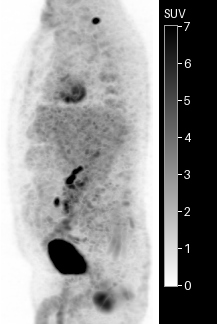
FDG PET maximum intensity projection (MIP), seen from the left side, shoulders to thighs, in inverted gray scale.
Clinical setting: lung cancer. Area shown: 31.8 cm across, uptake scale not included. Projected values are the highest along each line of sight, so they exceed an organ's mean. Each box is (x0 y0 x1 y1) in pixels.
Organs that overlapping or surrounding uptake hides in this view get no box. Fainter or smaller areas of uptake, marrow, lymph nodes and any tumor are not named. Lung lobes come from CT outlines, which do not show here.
[{"structure": "heart", "location": "(38 70 94 110)", "uptake": "peak SUV 6.7 in this picture"}, {"structure": "liver", "location": "(27 105 127 194)", "uptake": "projected value about SUV 3.1"}, {"structure": "urinary bladder", "location": "(44 236 94 279)", "uptake": "peak above SUV 7, the top of the scale"}, {"structure": "kidney region", "location": "(65 146 106 204)", "uptake": "peak above SUV 7, the top of the scale"}]
Focal uptake at the level of the chest, at (90 16 100 25): peak above SUV 7, the top of the scale. A focus of increased uptake lies at the level of the pelvis, at (92 292 109 308); peak SUV 6.5 in this picture.
Further increased uptake at (60 218 71 230) and (53 197 59 207) (highest among them: peak above SUV 7, the top of the scale) lies outside the named organs, though on this projection it may overlap them. There is also increased uptake at (61 194 75 215) on this projection (peak SUV 6.8 in this picture).